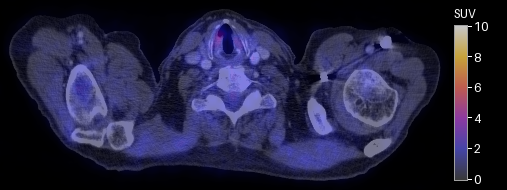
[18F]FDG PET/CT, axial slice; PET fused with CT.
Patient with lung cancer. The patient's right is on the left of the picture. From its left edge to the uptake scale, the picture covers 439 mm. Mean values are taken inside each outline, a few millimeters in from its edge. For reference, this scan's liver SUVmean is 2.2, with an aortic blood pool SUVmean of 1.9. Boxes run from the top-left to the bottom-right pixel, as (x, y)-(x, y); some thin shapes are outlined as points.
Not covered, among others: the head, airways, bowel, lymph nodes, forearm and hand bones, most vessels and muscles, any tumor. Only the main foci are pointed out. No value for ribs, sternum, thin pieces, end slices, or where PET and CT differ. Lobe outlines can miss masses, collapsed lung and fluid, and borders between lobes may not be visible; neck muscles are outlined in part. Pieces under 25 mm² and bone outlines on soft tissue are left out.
Lower neck.
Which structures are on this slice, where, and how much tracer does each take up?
[{"structure": "left deep back muscles (part)", "location": "(241, 116)-(266, 144)", "uptake": "SUVmean 1.1"}, {"structure": "right deep back muscles (part)", "location": "(199, 114)-(226, 141)", "uptake": "SUVmean 1.3"}, {"structure": "left clavicle", "location": "(307, 97)-(333, 134)", "uptake": "SUVmean 1.7"}, {"structure": "right clavicle", "location": "(107, 119)-(136, 149)", "uptake": "SUVmean 0.7"}, {"structure": "left humerus", "location": "(343, 69)-(397, 126)", "uptake": "SUVmean 0.9"}, {"structure": "right humerus", "location": "(66, 64)-(108, 126)", "uptake": "SUVmean 1.6"}, {"structure": "left scapula", "location": "(364, 138)-(390, 156)", "uptake": "SUVmean 0.5"}, {"structure": "right scapula", "location": "(72, 120)-(108, 146)", "uptake": "SUVmean 0.8"}, {"structure": "vertebrae (parts of two levels)", "location": "(202, 68)-(252, 91) and outline (252, 92) (258, 92) (261, 97) (271, 94) (274, 107) (245, 111) (234, 122) (217, 105) (198, 111) (192, 107) (195, 99) (215, 96) (227, 111) (235, 112)", "uptake": "SUVmean 1.9"}]